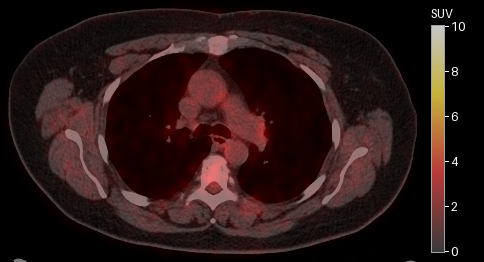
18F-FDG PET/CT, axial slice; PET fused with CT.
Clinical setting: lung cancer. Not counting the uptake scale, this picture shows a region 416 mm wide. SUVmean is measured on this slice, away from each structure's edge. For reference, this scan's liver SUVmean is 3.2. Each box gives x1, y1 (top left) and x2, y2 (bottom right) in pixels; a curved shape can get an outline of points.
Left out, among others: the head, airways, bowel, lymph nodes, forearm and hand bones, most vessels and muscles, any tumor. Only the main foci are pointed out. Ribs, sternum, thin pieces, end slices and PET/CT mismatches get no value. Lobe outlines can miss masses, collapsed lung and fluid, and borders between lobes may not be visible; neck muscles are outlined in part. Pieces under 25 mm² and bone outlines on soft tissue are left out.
Chest.
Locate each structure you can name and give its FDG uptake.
[{"structure": "lower lobe of the left lung", "location": "x1=238 y1=139 x2=329 y2=202", "uptake": "mean SUV 0.7, well below the liver"}, {"structure": "lower lobe of the right lung", "location": "x1=115 y1=137 x2=209 y2=198", "uptake": "mean SUV 0.7, well below the liver"}, {"structure": "upper lobe of the left lung", "location": "x1=222 y1=49 x2=331 y2=139", "uptake": "mean SUV 0.6, well below the liver"}, {"structure": "upper lobe of the right lung", "location": "x1=107 y1=54 x2=206 y2=162", "uptake": "mean SUV 0.7, well below the liver"}, {"structure": "aorta", "location": "x1=189 y1=69 x2=226 y2=105 and x1=224 y1=140 x2=248 y2=165", "uptake": "mean SUV 1.9, below the liver"}, {"structure": "pulmonary artery", "location": "x1=225 y1=97 x2=266 y2=145", "uptake": "mean SUV 1.8, below the liver"}, {"structure": "left paraspinal muscles", "location": "x1=216 y1=203 x2=254 y2=225", "uptake": "mean SUV 1.1"}, {"structure": "right paraspinal muscles", "location": "x1=170 y1=202 x2=208 y2=222", "uptake": "mean SUV 0.9"}, {"structure": "left scapula", "location": "outline 360,147 365,148 366,152 349,164 338,190 323,203 323,199 332,193 338,185 340,174 352,153"}, {"structure": "right scapula", "location": "outline 68,129 78,134 82,145 83,162 98,181 105,194 104,197 84,169 79,146 66,135"}, {"structure": "sternum", "location": "x1=205 y1=36 x2=230 y2=54"}, {"structure": "vertebra", "location": "outline 216,155 223,159 228,169 226,190 235,194 237,199 224,199 212,208 200,198 185,202 201,188 205,160", "uptake": "mean SUV 2.5"}, {"structure": "right ribs", "location": "x1=149 y1=45 x2=177 y2=61 and x1=104 y1=79 x2=118 y2=102 and x1=99 y1=135 x2=106 y2=162 and x1=124 y1=192 x2=148 y2=205"}, {"structure": "left ribs", "location": "x1=301 y1=65 x2=323 y2=88 and x1=332 y1=120 x2=338 y2=148 and x1=298 y1=175 x2=323 y2=202 and x1=230 y1=178 x2=234 y2=187"}]